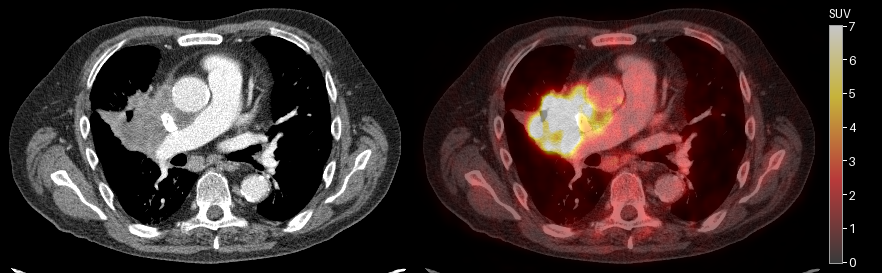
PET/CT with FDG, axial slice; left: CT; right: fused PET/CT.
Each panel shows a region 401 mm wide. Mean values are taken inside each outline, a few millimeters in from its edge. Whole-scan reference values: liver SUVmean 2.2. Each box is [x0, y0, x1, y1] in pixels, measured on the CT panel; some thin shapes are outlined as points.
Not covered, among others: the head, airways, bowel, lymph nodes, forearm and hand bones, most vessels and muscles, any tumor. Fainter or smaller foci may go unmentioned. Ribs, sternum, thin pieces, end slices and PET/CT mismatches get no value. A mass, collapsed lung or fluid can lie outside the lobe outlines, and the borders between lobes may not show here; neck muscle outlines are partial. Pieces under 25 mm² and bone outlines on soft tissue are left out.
Chest.
Left lower lobe, [257, 155, 323, 221], SUVmean 0.7, well below the liver. Right lower lobe, [115, 167, 194, 225], SUVmean 1.0, below the liver. The left upper lobe is at [254, 37, 330, 165], SUVmean 0.7, well below the liver. Right upper lobe [91, 46, 158, 188]: SUVmean 0.7, well below the liver. Aorta, [173, 77, 209, 110] and [241, 174, 269, 201], SUVmean 1.7, below the liver. The pulmonary artery is at [162, 55, 241, 151], SUVmean 1.9, similar to the liver. Left deep back muscles [221, 229, 261, 245]: SUVmean 1.2. The right deep back muscles are at [171, 228, 210, 246], SUVmean 1.1. Left scapula at outline 366,150 369,150 370,154 364,167 353,172 343,191 327,201 329,197 341,189 355,164 357,156. Right scapula, outline 59,170 67,174 87,202 103,213 103,218 84,203 72,188 58,184 52,179 51,175, SUVmean 1.4. The sternum is at [179, 33, 221, 45]. Vertebrae (parts of two levels), [181, 171, 247, 231] and [214, 237, 218, 248], SUVmean 2.1. Right ribs at [87, 43, 121, 88] and [80, 117, 89, 138] and [87, 149, 96, 168] and [100, 183, 113, 210] and [130, 225, 162, 236]. Left ribs at [281, 34, 309, 51] and [325, 72, 335, 102] and [331, 119, 340, 139] and [324, 162, 333, 187] and [284, 211, 309, 231].
Increased uptake in the chest, right of the midline, next to the right upper lobe and the pulmonary artery covers [112, 83, 196, 159] (peak above SUV 7, the top of the scale).